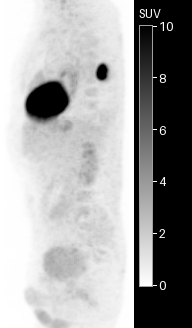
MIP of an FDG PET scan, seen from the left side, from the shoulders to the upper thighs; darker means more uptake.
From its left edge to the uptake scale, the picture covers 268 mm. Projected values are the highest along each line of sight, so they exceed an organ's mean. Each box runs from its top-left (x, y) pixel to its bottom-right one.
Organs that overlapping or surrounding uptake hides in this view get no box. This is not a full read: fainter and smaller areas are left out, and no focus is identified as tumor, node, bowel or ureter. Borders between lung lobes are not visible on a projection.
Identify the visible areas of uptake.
Organs that stand out:
Heart: (23, 63) to (81, 123); peak above SUV 10, the top of the scale
Liver: (20, 111) to (104, 181); projected value about SUV 1.9
Urinary bladder: (42, 245) to (86, 282); peak SUV 3.4 in this picture
Kidney region: (73, 140) to (100, 195); peak SUV 4.5 in this picture
A focus of increased uptake lies at the level of the chest, at (94, 61) to (110, 81); peak above SUV 10, the top of the scale.